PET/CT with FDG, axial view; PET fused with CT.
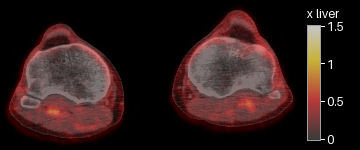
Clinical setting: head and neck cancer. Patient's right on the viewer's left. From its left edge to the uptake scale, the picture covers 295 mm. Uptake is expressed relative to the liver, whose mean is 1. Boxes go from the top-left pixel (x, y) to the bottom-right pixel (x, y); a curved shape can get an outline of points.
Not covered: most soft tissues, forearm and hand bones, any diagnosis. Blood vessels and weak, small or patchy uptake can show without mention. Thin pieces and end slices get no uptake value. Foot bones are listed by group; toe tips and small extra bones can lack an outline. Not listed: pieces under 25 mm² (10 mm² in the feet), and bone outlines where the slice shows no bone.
At or near the knees.
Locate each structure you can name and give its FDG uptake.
Left fibula: (268, 91) to (279, 98). The right fibula is at (20, 94) to (40, 108). The left tibia is at (188, 37) to (274, 97), mean uptake 0.1 times the liver's. Right tibia (26, 44) to (109, 103): mean uptake 0.1 times the liver's.